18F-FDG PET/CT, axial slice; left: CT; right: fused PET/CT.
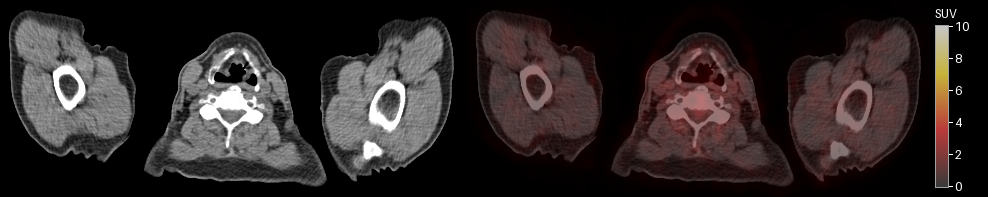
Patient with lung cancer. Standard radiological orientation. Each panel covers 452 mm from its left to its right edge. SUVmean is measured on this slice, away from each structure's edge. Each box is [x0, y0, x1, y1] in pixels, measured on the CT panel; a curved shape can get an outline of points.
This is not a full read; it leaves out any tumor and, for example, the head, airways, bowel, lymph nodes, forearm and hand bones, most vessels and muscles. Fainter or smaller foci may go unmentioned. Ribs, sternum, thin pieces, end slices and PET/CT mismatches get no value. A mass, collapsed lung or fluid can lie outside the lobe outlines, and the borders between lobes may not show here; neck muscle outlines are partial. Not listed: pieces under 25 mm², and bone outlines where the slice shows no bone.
Level of the middle cervical spine.
Structures:
Left deep back muscles (part): [239, 133, 257, 151]
Right deep back muscles (part): [201, 138, 212, 146]
Left humerus: [368, 80, 404, 132]; SUVmean 0.8
Right humerus: [53, 64, 84, 110]; SUVmean 0.8
Left scapula: [363, 142, 381, 159]
Cervical vertebrae (parts of two levels): [200, 90, 263, 122] and [206, 106, 218, 114] and [219, 116, 238, 137]; SUVmean 1.5